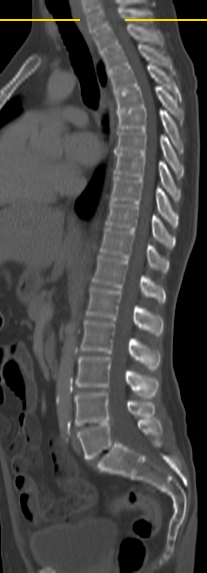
The yellow line on this side view shows where the following axial slice lies.
The slice is at T1.
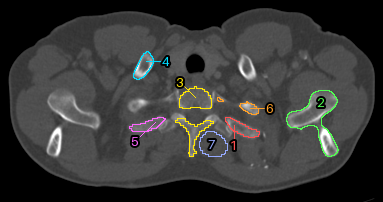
Axial CT, bone window.
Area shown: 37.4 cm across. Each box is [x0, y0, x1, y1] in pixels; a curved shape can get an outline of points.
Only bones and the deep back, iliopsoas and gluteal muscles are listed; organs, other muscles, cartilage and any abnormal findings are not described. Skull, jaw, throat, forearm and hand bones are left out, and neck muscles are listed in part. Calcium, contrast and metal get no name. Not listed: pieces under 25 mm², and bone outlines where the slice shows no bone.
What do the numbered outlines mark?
1: left 2nd rib
2: left scapula
3: T1 vertebra
4: right clavicle
5: right 2nd rib
6: left 1st rib
7: left deep back muscles
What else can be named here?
Part of T2: [205, 114, 230, 136] and [160, 114, 184, 133]
Right 1st rib: [128, 98, 149, 111]
Left clavicle: [238, 54, 256, 80]
Left humerus: [314, 85, 326, 91]
Right scapula: [46, 87, 100, 156]
Right deep back muscles: [159, 129, 187, 153]